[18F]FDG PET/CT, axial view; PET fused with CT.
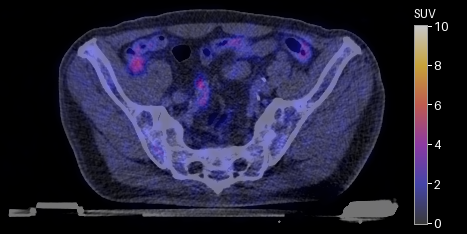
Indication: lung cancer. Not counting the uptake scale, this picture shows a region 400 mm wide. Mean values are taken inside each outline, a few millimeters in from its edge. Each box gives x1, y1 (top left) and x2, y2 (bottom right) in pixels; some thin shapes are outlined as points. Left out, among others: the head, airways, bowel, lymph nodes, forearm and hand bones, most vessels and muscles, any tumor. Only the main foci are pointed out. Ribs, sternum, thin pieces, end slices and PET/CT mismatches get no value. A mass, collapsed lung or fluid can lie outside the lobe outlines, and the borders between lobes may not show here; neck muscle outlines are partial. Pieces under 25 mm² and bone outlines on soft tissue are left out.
Pelvic level.
| Structure | Location | Uptake |
|---|---|---|
| left iliac artery | x1=276 y1=52 x2=284 y2=61 | - |
| left iliac vein | x1=261 y1=82 x2=272 y2=94 | - |
| right iliac vein | x1=173 y1=92 x2=184 y2=102 | - |
| left gluteus maximus | outline 345,132 350,134 349,145 323,178 273,190 265,187 268,177 320,156 | SUVmean about 0.8 |
| right gluteus maximus | outline 94,132 106,140 117,156 142,168 158,169 172,185 169,188 148,187 114,176 94,142 | SUVmean about 0.7 |
| left gluteus medius | outline 361,71 366,71 370,80 363,107 315,150 304,156 294,155 294,145 308,126 341,98 | SUVmean about 1.0 |
| right gluteus medius | outline 71,72 83,74 99,96 130,126 140,143 140,150 127,155 94,124 71,93 68,84 | SUVmean about 1.0 |
| left gluteus minimus | outline 353,57 358,60 357,73 332,104 314,114 314,108 330,93 342,69 | SUVmean about 0.9 |
| right gluteus minimus | outline 84,63 87,63 93,69 96,78 109,94 110,102 94,87 82,67 | - |
| left iliopsoas | x1=267 y1=45 x2=337 y2=99 | SUVmean about 0.9 |
| right iliopsoas | x1=110 y1=55 x2=170 y2=102 | SUVmean about 0.9 |
| left ilium | outline 344,37 349,37 360,51 347,60 329,93 301,123 283,155 273,164 268,164 267,137 274,114 273,102 303,97 344,44 | SUVmean about 1.3 |
| right ilium | outline 91,39 95,39 116,81 130,98 139,105 160,108 156,121 167,145 163,167 148,156 133,122 111,98 90,60 77,53 80,46 | SUVmean about 1.5 |
| sacrum | x1=159 y1=105 x2=273 y2=193 | SUVmean about 1.1 |
There is increased uptake outside the named organs at x1=134 y1=60 x2=140 y2=67 (peak SUV 4.5 in this picture).